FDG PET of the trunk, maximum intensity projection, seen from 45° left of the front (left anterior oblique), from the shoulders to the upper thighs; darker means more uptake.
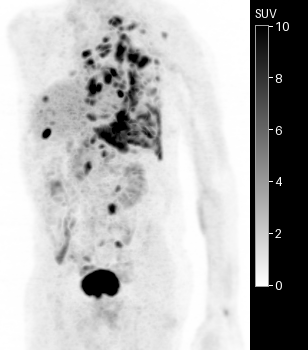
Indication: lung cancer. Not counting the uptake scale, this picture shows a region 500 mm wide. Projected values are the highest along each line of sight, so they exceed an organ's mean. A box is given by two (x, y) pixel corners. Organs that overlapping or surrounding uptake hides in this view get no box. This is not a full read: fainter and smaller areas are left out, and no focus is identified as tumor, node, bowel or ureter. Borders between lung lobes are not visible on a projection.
The liver is at (28, 81)-(103, 143), around SUV 2.7 as projected. Right kidney (67, 130)-(98, 186): SUV up to 9.4 here. The left kidney is at (113, 161)-(149, 210), SUV up to 5.9 here.
An area of increased uptake lies in the left lung field, in or next to the upper lobe of the left lung, covering (100, 31)-(132, 77); peak above the display maximum of SUV 10. An area of increased uptake lies at the levels from the chest down to the abdomen, left of the midline, covering (92, 63)-(163, 161); peak above the display maximum of SUV 10. A focus of increased uptake lies in the chest, left of the midline, at (128, 41)-(145, 53); peak above the display maximum of SUV 10. Focal uptake in the chest, left of the midline, at (80, 49)-(92, 59): peak above the display maximum of SUV 10. Focal uptake over the spine, at (106, 202)-(117, 215): peak above the display maximum of SUV 10. An area of increased uptake lies in the chest, left of the midline, covering (107, 14)-(139, 32); SUV up to 9.8 here.
Further increased uptake at (55, 242)-(69, 263) and (50, 181)-(62, 194) (highest among them: SUV up to 6.0 here) lies outside the named organs, though on this projection it may overlap them. There is also increased uptake at (79, 268)-(121, 300) and (41, 128)-(51, 140) on this projection (highest among them: peak above the display maximum of SUV 10).